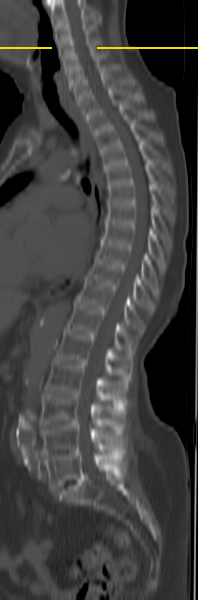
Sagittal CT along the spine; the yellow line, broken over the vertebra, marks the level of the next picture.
The slice is at C4.
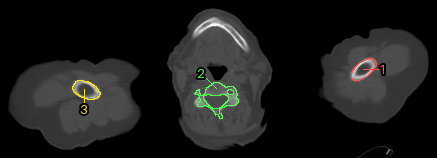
CT, axial slice, bone window.
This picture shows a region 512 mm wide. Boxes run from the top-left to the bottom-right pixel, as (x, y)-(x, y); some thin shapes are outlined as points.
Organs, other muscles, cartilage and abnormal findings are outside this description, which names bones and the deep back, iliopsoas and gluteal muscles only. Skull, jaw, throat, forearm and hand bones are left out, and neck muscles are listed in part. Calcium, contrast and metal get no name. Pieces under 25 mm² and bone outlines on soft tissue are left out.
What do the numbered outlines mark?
1: left humerus
2: C4
3: right humerus
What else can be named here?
Part of C5: (194, 99)-(199, 105)